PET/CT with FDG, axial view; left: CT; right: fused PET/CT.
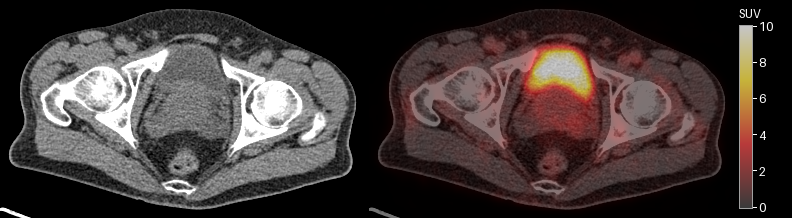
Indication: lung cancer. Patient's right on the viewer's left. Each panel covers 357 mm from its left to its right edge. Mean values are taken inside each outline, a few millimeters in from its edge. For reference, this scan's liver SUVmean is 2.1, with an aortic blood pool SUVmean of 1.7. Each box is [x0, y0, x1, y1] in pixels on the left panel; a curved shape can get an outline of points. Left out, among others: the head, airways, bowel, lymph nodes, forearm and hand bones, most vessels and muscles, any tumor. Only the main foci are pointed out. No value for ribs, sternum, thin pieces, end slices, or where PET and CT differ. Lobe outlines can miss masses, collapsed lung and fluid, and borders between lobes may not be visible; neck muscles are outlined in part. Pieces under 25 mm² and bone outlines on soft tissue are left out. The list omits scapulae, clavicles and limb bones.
Pelvic level.
Left iliac or femoral artery: [261, 51, 272, 62]. Right iliac or femoral artery: [115, 37, 126, 48]. Left iliac or femoral vein at [248, 55, 261, 66]. Right iliac or femoral vein at [125, 41, 137, 51]. Left gluteus maximus [202, 143, 332, 194]: SUVmean 0.6. Right gluteus maximus outline 41,124 84,135 127,155 151,175 155,187 142,190 90,163 42,153 36,140: SUVmean 0.5. Left iliopsoas, [270, 58, 298, 77], SUVmean 0.7. The right iliopsoas is at [85, 41, 114, 59], SUVmean 0.6. Left hip bone outline 222,59 239,70 264,79 248,94 248,107 263,122 285,128 282,133 246,144 231,155 229,148 236,142 242,127 242,99 240,85 226,75: SUVmean 1.1. Right hip bone outline 163,48 167,48 169,53 161,69 145,73 136,86 129,114 133,147 96,116 121,105 128,98 131,86 122,66 152,56: SUVmean 0.9. The coccyx or lowest sacrum is at [163, 180, 193, 193].
There is also increased uptake at [157, 47, 223, 100] (peak above SUV 10, the top of the scale).